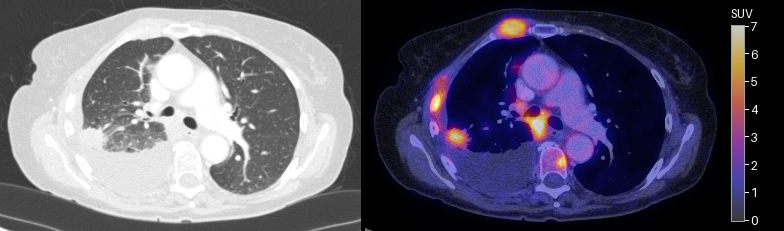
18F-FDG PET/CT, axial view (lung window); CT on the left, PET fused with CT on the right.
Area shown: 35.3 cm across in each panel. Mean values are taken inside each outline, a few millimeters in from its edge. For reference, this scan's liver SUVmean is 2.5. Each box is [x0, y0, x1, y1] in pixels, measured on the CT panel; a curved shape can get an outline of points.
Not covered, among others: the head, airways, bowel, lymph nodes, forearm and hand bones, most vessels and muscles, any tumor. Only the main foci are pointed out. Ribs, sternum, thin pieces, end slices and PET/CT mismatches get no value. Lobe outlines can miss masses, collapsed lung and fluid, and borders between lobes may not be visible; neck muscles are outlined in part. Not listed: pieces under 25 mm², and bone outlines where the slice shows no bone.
The slice passes through the chest.
The left lower lobe is at [209, 136, 296, 193], SUVmean 0.6, well below the liver. Left upper lobe [180, 34, 299, 138]: SUVmean 0.5, well below the liver. Right upper lobe [81, 37, 173, 152]: SUVmean 0.7, well below the liver. The aorta is at [157, 54, 191, 89] and [200, 134, 227, 161], SUVmean 1.9, below the liver. Pulmonary artery, [177, 68, 239, 138], SUVmean 1.8, below the liver. Left deep back muscles, [195, 193, 221, 207], SUVmean 0.8. Right deep back muscles [157, 193, 185, 207]: SUVmean 1.1. Left scapula at [293, 125, 328, 176]. Right scapula at outline 46,135 54,140 70,169 88,184 88,188 75,179 66,169 57,150 46,143. Sternum at [168, 24, 193, 36]. Vertebra [175, 142, 201, 178] and [171, 184, 204, 198]: SUVmean 2.4 outside the focus. Right ribs at [109, 34, 128, 50] and [65, 96, 73, 110] and [65, 122, 73, 135] and [77, 156, 90, 178]. The left ribs are at [286, 70, 299, 86] and [300, 114, 305, 130] and [276, 159, 296, 189].
Focal uptake in the chest, right of the midline, at [156, 107, 183, 139]: peak above SUV 7, the top of the scale. A focus of increased uptake lies in the chest, right of the midline, next to the right upper lobe, at [65, 78, 80, 114]; peak above SUV 7, the top of the scale. There is a focus of increased uptake in the chest, right of the midline, next to the right upper lobe (peak SUV 6.8 in this picture), at [81, 128, 101, 145]. A focus of increased uptake lies in the spine, at [191, 156, 202, 168]; peak SUV 6.7 in this picture. There is a focus of increased uptake in the chest, right of the midline, next to the right upper lobe (peak SUV 6.4 in this picture), at [133, 18, 161, 37].